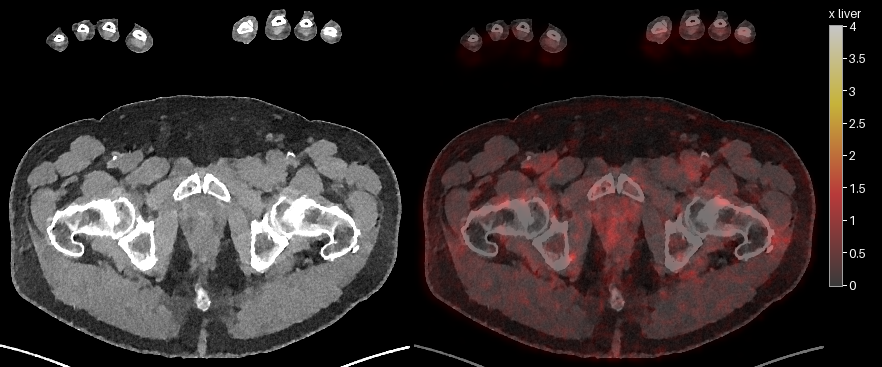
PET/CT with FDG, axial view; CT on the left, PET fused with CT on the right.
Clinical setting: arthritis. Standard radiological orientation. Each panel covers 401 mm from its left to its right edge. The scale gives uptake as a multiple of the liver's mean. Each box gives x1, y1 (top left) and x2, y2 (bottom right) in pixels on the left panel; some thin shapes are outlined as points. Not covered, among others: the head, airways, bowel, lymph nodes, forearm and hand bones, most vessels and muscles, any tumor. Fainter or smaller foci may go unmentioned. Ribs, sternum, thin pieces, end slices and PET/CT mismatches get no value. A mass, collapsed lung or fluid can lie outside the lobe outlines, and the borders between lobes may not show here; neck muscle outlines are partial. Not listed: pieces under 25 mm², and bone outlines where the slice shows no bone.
Pelvic level.
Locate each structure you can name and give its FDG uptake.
Outlined structures:
- Right femoral vein: x1=125 y1=157 x2=132 y2=164
- Left gluteus maximus: x1=228 y1=257 x2=360 y2=337; about 0.3 x liver
- Right gluteus maximus: x1=44 y1=256 x2=178 y2=337; about 0.3 x liver
- Left iliopsoas muscle: x1=295 y1=168 x2=324 y2=198; about 0.3 x liver
- Right iliopsoas muscle: x1=84 y1=171 x2=113 y2=192; about 0.3 x liver
- Left acetabulum and ischium: x1=251 y1=219 x2=288 y2=271; about 0.3 x liver
- Left pubis: x1=202 y1=172 x2=230 y2=202; about 0.4 x liver
- Right acetabulum and ischium: x1=119 y1=221 x2=155 y2=271; about 0.3 x liver
- Right pubis: x1=172 y1=173 x2=199 y2=200; about 0.6 x liver
- Coccyx or lowest sacrum: x1=197 y1=293 x2=210 y2=309
- Left femur: x1=269 y1=196 x2=360 y2=258; about 0.2 x liver
- Right femur: x1=46 y1=196 x2=136 y2=255; about 0.2 x liver